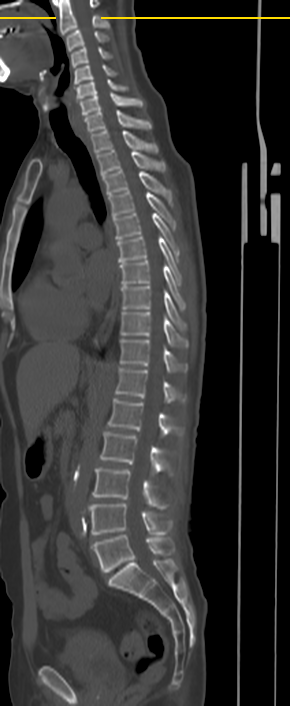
Sagittal CT along the spine; the yellow line, broken over the vertebra, marks the level of the next picture.
The line runs through the body of C2.
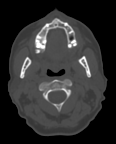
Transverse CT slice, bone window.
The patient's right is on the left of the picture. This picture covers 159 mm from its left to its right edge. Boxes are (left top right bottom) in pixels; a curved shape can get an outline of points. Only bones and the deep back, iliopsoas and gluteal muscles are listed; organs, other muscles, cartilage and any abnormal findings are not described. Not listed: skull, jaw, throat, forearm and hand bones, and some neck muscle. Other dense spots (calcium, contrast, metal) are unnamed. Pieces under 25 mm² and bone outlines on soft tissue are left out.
Structures:
- C2: (39 79 72 99) and (53 102 63 110)